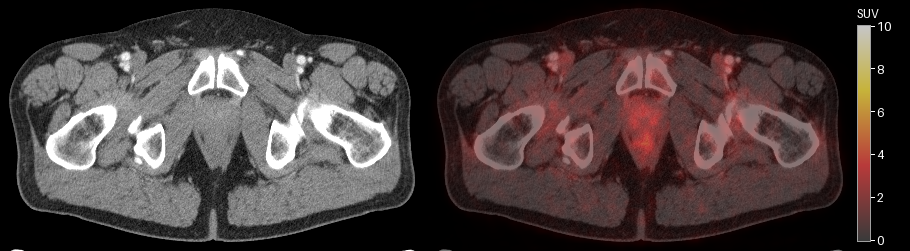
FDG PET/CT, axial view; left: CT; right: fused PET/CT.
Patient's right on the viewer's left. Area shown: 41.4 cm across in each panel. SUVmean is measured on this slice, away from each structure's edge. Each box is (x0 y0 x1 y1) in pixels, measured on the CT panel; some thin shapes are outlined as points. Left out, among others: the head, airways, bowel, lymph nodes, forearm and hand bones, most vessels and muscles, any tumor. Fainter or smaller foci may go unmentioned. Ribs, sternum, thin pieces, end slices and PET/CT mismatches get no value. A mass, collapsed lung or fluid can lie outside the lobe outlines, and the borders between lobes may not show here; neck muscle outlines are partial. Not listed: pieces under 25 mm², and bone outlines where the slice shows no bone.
The slice passes through the pelvis.
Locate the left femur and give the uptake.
At (292 98 390 167); mean SUV 0.6.
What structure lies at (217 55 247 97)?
Left pubis, mean SUV 1.8.
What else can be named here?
Left iliopsoas muscle: (311 65 353 104); mean SUV 0.7
Right pelvic bone: (188 56 213 94); mean SUV 1.3
Left femoral vein: (285 58 293 67)
Right femoral artery: (122 53 129 60)
Right ischium: (134 124 164 167); mean SUV 1.2
Right iliopsoas muscle: (77 62 116 98); mean SUV 0.8
Right femoral vein: (134 56 141 63)
Left ischium: (267 119 303 169); mean SUV 1.2
Right gluteus maximus: (42 168 196 224); mean SUV 0.6
Right femur: (46 103 118 169); mean SUV 0.7
Left gluteus maximus: (231 167 392 224); mean SUV 0.7